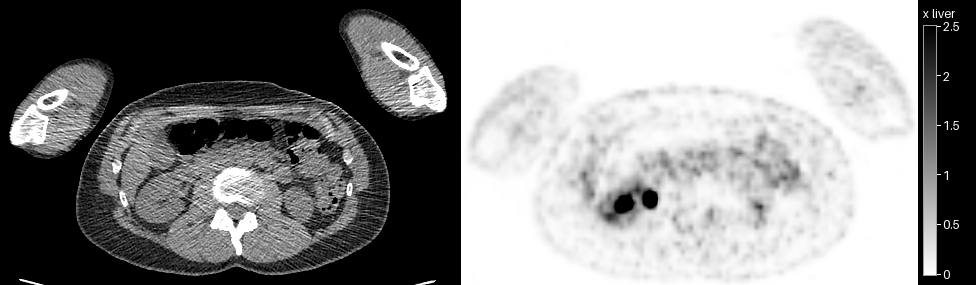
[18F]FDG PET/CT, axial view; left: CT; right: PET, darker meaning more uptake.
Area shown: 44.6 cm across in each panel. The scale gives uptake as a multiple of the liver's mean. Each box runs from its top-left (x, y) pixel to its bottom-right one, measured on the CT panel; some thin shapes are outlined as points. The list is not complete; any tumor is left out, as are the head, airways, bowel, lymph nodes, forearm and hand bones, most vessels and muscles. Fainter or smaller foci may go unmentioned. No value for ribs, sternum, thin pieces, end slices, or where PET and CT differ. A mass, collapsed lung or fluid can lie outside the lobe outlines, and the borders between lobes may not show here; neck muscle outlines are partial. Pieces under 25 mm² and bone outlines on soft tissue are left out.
The slice passes through the abdomen.
The gallbladder is at (151, 131) to (175, 167), mean uptake 0.2 times the liver's. Left kidney at (285, 188) to (313, 220). The right kidney is at (136, 175) to (184, 222). The liver is at outline (159, 117) (175, 119) (152, 135) (150, 159) (155, 165) (135, 189) (134, 199) (130, 200) (121, 187) (125, 155) (141, 128). Aorta at (237, 155) to (252, 167). Left deep back muscles (244, 226) to (303, 260): mean uptake 0.2 times the liver's. Right deep back muscles (167, 224) to (231, 260): mean uptake 0.2 times the liver's. Left psoas (263, 178) to (279, 215): mean uptake 0.1 times the liver's. The right psoas is at (192, 176) to (209, 212), mean uptake 0.3 times the liver's. The vertebrae (parts of two levels) are at outline (230, 169) (240, 169) (245, 174) (233, 174) (231, 177) (223, 179) (222, 185) (219, 187) (219, 194) (226, 198) (227, 196) (239, 196) (240, 199) (235, 198) (227, 202) (215, 194) (215, 183) (218, 176) and (210, 210) to (225, 228) and (247, 213) to (255, 226) and outline (226, 216) (235, 229) (244, 218) (251, 224) (251, 229) (240, 235) (240, 254) (236, 254) (229, 230) (220, 228) (221, 221). Right ribs: (113, 164) to (120, 171) and (119, 192) to (126, 206). Left rib at (347, 184) to (351, 194).
On PET there is increased uptake at (153, 193) to (173, 213) and (181, 190) to (196, 208), in or next to the right kidney (highest among them: peak above 2.5 times the liver's mean, the top of the scale).